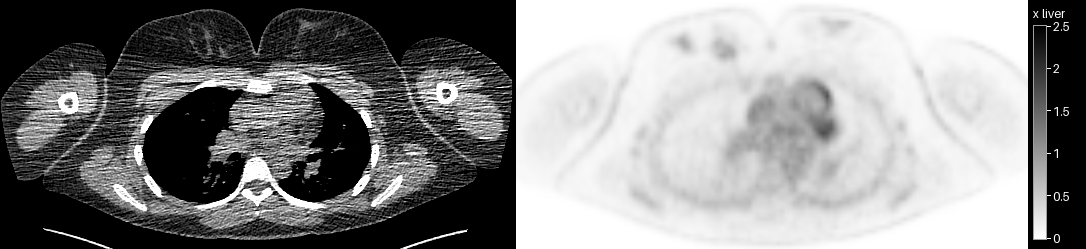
[18F]FDG PET/CT, axial view; left: CT; right: PET, darker meaning more uptake.
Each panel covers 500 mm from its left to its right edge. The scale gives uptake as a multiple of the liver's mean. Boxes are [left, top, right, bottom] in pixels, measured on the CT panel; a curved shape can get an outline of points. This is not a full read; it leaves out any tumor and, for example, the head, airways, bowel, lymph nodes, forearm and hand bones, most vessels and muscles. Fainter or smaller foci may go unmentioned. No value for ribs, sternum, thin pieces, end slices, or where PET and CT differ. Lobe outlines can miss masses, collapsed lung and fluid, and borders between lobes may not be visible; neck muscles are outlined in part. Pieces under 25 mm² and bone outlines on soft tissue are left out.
Thoracic level.
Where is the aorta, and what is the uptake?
At [273, 156, 292, 178]; mean uptake 0.9 times the liver's.
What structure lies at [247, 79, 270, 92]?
Sternum.
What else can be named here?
Left upper lobe: [310, 84, 369, 172]; mean uptake 0.3 times the liver's
Right upper lobe: [144, 87, 240, 169]; mean uptake 0.2 times the liver's
Junction of the right ventricular outflow tract and the main pulmonary artery: [277, 94, 308, 115]
Right middle lobe: [166, 133, 183, 146]
Right ribs: [197, 81, 211, 87] and [141, 116, 151, 132] and [135, 145, 140, 163] and [144, 175, 160, 197] and [200, 180, 243, 208]
Right humerus: [58, 92, 78, 112]; mean uptake 0.3 times the liver's
Left ribs: [360, 110, 370, 126] and [372, 144, 377, 166] and [354, 175, 368, 195] and outline 272,179 288,195 302,201 320,204 322,207 306,207 288,202 271,185
Left humerus: [436, 83, 457, 103]; mean uptake 0.2 times the liver's
Vertebrae (parts of two levels): [243, 158, 271, 181] and [243, 188, 251, 192] and [263, 188, 270, 192] and [243, 193, 270, 204]
Right deep back muscles: [221, 199, 253, 220]; mean uptake 0.3 times the liver's
Left scapula: [372, 176, 401, 205]
Left atrium: [263, 134, 277, 144]
Pulmonary artery: [221, 141, 242, 152]
Right scapula: [114, 184, 145, 209]
Right lower lobe: [150, 159, 243, 203]; mean uptake 0.4 times the liver's
Left lower lobe: [279, 166, 361, 200]; mean uptake 0.4 times the liver's
Left deep back muscles: [261, 198, 297, 220]; mean uptake 0.3 times the liver's